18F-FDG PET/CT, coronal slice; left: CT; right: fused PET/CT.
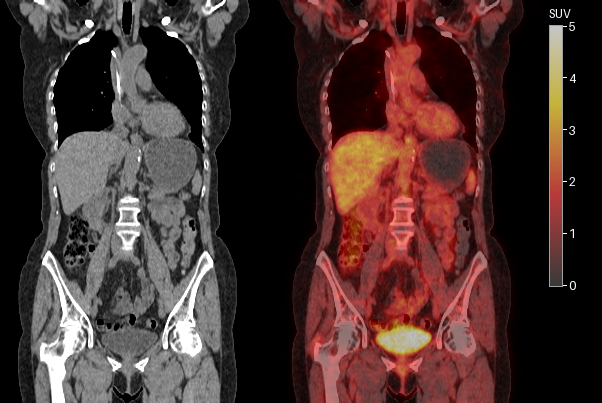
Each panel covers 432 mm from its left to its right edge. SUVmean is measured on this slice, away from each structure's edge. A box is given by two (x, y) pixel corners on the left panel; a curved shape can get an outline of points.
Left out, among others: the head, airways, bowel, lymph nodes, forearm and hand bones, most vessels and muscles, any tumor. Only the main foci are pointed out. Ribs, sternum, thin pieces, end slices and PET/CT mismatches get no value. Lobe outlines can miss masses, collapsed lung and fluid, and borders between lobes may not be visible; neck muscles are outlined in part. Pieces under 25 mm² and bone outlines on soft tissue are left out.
The plane lies in the middle of the trunk.
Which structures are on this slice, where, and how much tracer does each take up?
Anatomy and uptake:
Right adrenal gland: (108, 169)-(115, 177)
Urinary bladder: (102, 330)-(156, 353); peak over SUV 5, where the scale ends
Liver: (55, 131)-(113, 215) and (117, 141)-(129, 158); SUVmean about 2.8
Left lower lobe: (184, 111)-(202, 151); SUVmean about 0.5, well below the liver
Right lower lobe: (53, 96)-(111, 145); SUVmean about 0.4, well below the liver
Right middle lobe: (58, 88)-(113, 110); SUVmean about 0.5, well below the liver
Left upper lobe: (140, 28)-(202, 115); SUVmean about 0.4, well below the liver
Right upper lobe: (54, 30)-(114, 95); SUVmean about 0.4, well below the liver
Pancreas: (151, 186)-(167, 196)
Spleen: (191, 171)-(201, 194); SUVmean about 2.1, below the liver
Stomach: (144, 141)-(195, 192); SUVmean about 0.5, well below the liver
Left thyroid lobe: (132, 2)-(135, 14)
Right thyroid lobe: (117, 0)-(122, 20)
Myocardium: outline (154, 101) (169, 101) (176, 105) (186, 124) (185, 130) (181, 134) (174, 138) (156, 138) (145, 132) (142, 128) (142, 122) (152, 131) (163, 135) (174, 133) (180, 128) (177, 114) (169, 106) (152, 104); SUVmean about 1.4, below the liver
Left atrium: (140, 112)-(144, 119)
Right atrium: (111, 99)-(135, 125); SUVmean about 1.9, below the liver
Left ventricle: (142, 105)-(179, 134); SUVmean about 2.1, below the liver
Aorta: (120, 45)-(146, 110) and (124, 144)-(139, 190); SUVmean about 2.0, below the liver
Left common iliac artery: (130, 253)-(139, 263)
Left external iliac artery: (158, 298)-(161, 306)
Right iliac artery: (108, 255)-(118, 267) and (93, 298)-(97, 305)
Left external iliac vein: (158, 307)-(164, 318)
Left iliac vein: (120, 251)-(127, 260)
Right external iliac vein: (90, 306)-(97, 318)
Right iliac vein: (112, 247)-(117, 254)
Inferior vena cava: (110, 124)-(127, 166) and (112, 234)-(119, 243); SUVmean about 2.0, below the liver
Pulmonary artery: (134, 67)-(150, 89); SUVmean about 1.8, below the liver
Left gluteus medius: (203, 268)-(218, 335); SUVmean about 0.9
Right gluteus medius: (31, 268)-(50, 342); SUVmean about 1.0
Left gluteus minimus: (194, 285)-(209, 336); SUVmean about 1.0
Right gluteus minimus: (44, 281)-(61, 338); SUVmean about 1.1
Left iliopsoas: outline (147, 234) (164, 261) (172, 287) (182, 277) (186, 276) (194, 266) (193, 276) (188, 286) (171, 308) (165, 308) (163, 305) (161, 296) (156, 290) (149, 273) (147, 244) (145, 243) and (183, 360)-(193, 372); SUVmean about 1.1
Right iliopsoas: outline (107, 225) (110, 227) (110, 237) (105, 253) (103, 273) (99, 286) (92, 296) (88, 312) (83, 312) (65, 286) (62, 272) (67, 279) (76, 283) (81, 291) (86, 288) (89, 262) (95, 247) (100, 241) (102, 231) and (65, 362)-(70, 372); SUVmean about 1.1
Left ilium and acetabulum: outline (203, 251) (207, 251) (212, 263) (211, 267) (202, 274) (194, 292) (193, 308) (191, 309) (194, 325) (190, 329) (188, 327) (180, 327) (174, 333) (171, 331) (166, 337) (167, 346) (163, 348) (161, 339) (167, 319) (173, 307) (189, 286); SUVmean about 1.1
Left pubic bone: (135, 358)-(147, 370)
Right ilium and acetabulum: outline (46, 251) (50, 251) (64, 286) (88, 319) (92, 330) (92, 340) (94, 341) (90, 348) (88, 346) (88, 337) (85, 333) (81, 333) (78, 329) (64, 329) (60, 325) (63, 316) (60, 292) (51, 272) (42, 263); SUVmean about 1.1
Right pubic bone: (107, 356)-(120, 370)
Left clavicle: (162, 17)-(169, 25)
Right clavicle: (86, 19)-(92, 27)
Left femur: (170, 326)-(201, 357); SUVmean about 0.6
Right femur: (40, 326)-(85, 402); SUVmean about 0.7
Left humerus: (202, 0)-(224, 14); SUVmean about 0.6
Right humerus: (33, 0)-(46, 8)
Vertebrae (parts of three levels): (121, 195)-(136, 201) and (116, 208)-(139, 224) and (117, 231)-(138, 248); SUVmean about 1.8
Right ribs: (89, 34)-(92, 38) and (79, 37)-(88, 44) and (65, 52)-(68, 59) and (55, 69)-(58, 76) and (51, 81)-(54, 85) and (48, 92)-(52, 98) and (51, 107)-(54, 113) and (54, 122)-(56, 132) and (54, 141)-(57, 151) and (51, 163)-(53, 170) and (53, 187)-(56, 196)
Left ribs: (166, 32)-(176, 36) and (186, 45)-(190, 53) and (196, 62)-(200, 68) and (199, 73)-(202, 80) and (202, 86)-(205, 95) and (202, 101)-(205, 110) and (201, 116)-(205, 126) and (202, 137)-(205, 147) and (203, 159)-(207, 170) and (202, 186)-(204, 196)